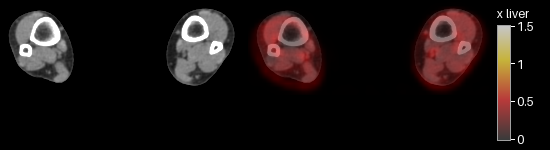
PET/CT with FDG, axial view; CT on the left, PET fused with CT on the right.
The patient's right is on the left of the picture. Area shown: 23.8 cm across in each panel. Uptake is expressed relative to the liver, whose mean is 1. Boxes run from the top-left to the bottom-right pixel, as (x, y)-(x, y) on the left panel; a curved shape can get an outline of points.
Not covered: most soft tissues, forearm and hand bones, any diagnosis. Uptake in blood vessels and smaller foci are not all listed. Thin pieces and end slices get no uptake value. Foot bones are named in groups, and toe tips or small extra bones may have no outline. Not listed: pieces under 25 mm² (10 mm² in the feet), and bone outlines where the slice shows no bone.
Lower legs.
Anatomy and uptake:
Left fibula: (209, 41)-(222, 54)
Right fibula: (20, 44)-(31, 56)
Left tibia: (182, 15)-(208, 42); about 0.1 x liver
Right tibia: (30, 17)-(59, 46); about 0.2 x liver